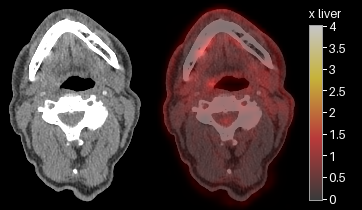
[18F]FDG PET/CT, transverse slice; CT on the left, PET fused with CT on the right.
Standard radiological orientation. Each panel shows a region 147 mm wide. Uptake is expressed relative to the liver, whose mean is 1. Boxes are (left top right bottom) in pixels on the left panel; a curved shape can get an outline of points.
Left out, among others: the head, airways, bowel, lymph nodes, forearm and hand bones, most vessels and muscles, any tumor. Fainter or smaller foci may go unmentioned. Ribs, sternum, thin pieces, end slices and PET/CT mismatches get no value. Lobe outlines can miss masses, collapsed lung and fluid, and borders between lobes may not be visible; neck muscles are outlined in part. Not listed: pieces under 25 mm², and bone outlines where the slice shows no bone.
Level of the middle cervical spine.
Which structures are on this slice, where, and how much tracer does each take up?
[{"structure": "cervical vertebra", "location": "(38 96 107 143)", "uptake": "mean uptake 0.5 times the liver's"}]